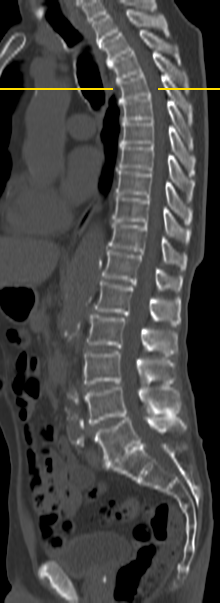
The yellow line on this side view shows where the following axial slice lies.
The slice is at T5.
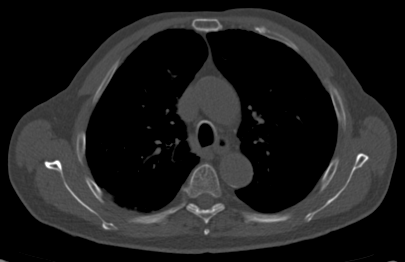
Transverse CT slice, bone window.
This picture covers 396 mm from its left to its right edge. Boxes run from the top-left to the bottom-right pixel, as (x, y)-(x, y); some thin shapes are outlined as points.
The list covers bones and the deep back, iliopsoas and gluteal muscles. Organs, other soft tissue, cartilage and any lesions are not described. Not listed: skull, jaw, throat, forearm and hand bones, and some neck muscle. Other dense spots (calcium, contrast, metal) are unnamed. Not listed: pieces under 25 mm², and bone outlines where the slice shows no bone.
| Structure | Location |
|---|---|
| T5 vertebra | (186, 164)-(221, 197) and (186, 204)-(224, 221) |
| left 3rd rib | (263, 31)-(298, 52) |
| left 4th rib | (330, 85)-(344, 129) |
| left 5th rib | (319, 159)-(338, 192) |
| left 6th rib | (246, 214)-(287, 221) |
| right 3rd rib | (93, 62)-(116, 103) |
| right 4th rib | (77, 133)-(84, 164) |
| right 5th rib | (86, 179)-(102, 203) |
| right 6th rib | (134, 204)-(183, 221) |
| sternum | (192, 19)-(221, 32) |
| left scapula | outline (359, 153) (365, 154) (368, 158) (354, 170) (343, 190) (309, 220) (305, 220) (306, 215) (320, 208) (344, 185) |
| right scapula | outline (55, 160) (61, 163) (64, 179) (70, 189) (104, 221) (113, 224) (115, 228) (102, 227) (99, 217) (82, 205) (67, 189) (60, 173) (45, 166) (46, 161) |
| left deep back muscles | (213, 213)-(244, 232) |
| right deep back muscles | (170, 214)-(201, 232) |